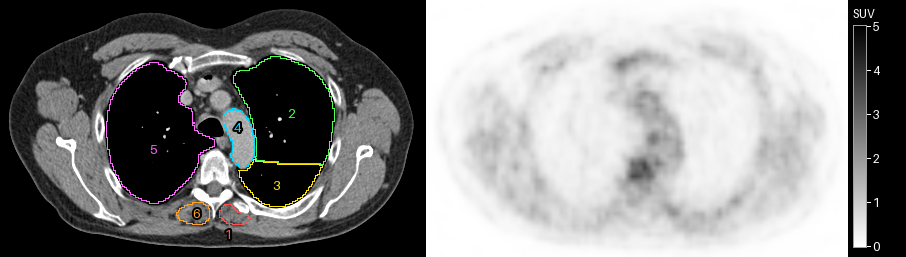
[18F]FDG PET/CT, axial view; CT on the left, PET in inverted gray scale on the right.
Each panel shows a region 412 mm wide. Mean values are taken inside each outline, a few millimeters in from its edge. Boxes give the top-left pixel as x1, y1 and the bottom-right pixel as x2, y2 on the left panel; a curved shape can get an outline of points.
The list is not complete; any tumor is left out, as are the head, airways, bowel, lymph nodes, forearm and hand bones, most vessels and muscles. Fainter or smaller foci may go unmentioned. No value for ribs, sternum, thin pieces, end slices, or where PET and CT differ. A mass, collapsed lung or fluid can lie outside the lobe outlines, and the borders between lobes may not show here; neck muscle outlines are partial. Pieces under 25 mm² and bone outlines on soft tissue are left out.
Thoracic level.
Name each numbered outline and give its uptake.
1: left deep back muscles, SUVmean 1.0
2: left upper lobe, SUVmean 0.3
3: left lower lobe, SUVmean 0.4
4: aorta, SUVmean 1.6
5: right upper lobe, SUVmean 0.3
6: right deep back muscles, SUVmean 1.1
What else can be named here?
Left scapula: outline 362,145 367,145 372,149 371,155 359,161 357,172 350,185 320,217 327,203 342,192 353,176 356,169 356,152
Right scapula: outline 58,137 75,142 74,165 85,186 109,213 118,216 124,223 96,214 98,204 77,176 72,166 71,153 56,142
Sternum: x1=187 y1=51 x2=247 y2=70
Vertebrae (parts of two levels): x1=201 y1=151 x2=229 y2=183 and x1=196 y1=188 x2=205 y2=194 and x1=221 y1=190 x2=231 y2=194 and x1=195 y1=193 x2=231 y2=215 and x1=235 y1=202 x2=248 y2=212; SUVmean 2.9
Right ribs: x1=119 y1=59 x2=146 y2=80 and x1=96 y1=113 x2=103 y2=141 and x1=106 y1=168 x2=123 y2=197
Left ribs: x1=276 y1=50 x2=303 y2=61 and x1=329 y1=78 x2=340 y2=104 and x1=329 y1=139 x2=339 y2=164 and outline 321,187 319,195 305,211 286,218 256,214 239,194 266,207 282,208 295,204